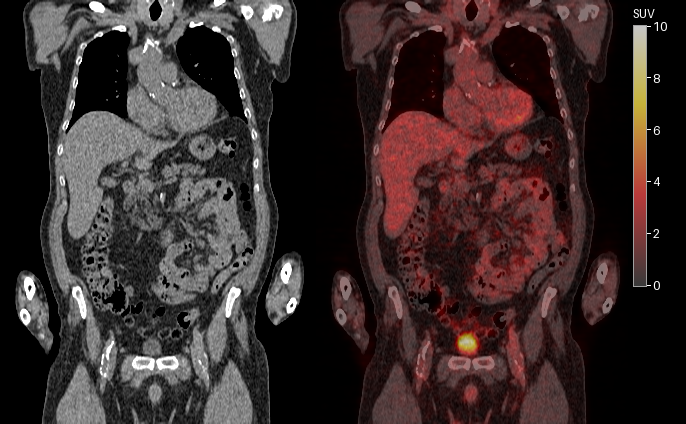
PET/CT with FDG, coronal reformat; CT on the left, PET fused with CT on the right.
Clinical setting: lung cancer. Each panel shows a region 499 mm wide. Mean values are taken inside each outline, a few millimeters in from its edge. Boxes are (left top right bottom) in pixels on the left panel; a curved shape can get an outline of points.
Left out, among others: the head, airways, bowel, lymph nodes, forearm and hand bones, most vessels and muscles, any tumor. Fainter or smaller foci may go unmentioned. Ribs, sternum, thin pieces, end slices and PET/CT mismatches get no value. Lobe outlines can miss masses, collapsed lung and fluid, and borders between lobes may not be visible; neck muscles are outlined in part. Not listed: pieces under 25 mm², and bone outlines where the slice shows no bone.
The plane lies in the middle of the trunk.
[{"structure": "urinary bladder", "location": "(143 340 160 354)", "uptake": "peak SUV 9.5 in this picture"}, {"structure": "gallbladder", "location": "(101 176 111 185)"}, {"structure": "liver", "location": "(62 111 176 237)", "uptake": "SUVmean 2.5"}, {"structure": "right lower lobe", "location": "outline 79,103 93,103 94,105 100,105 104,110 84,112 68,127 74,107"}, {"structure": "right middle lobe", "location": "(75 83 126 117)", "uptake": "SUVmean 0.6"}, {"structure": "left upper lobe", "location": "(176 26 245 121)", "uptake": "SUVmean 0.5"}, {"structure": "right upper lobe", "location": "(77 32 128 83)", "uptake": "SUVmean 0.5"}, {"structure": "pancreas", "location": "(130 182 154 230) and (162 163 204 175)", "uptake": "SUVmean 1.2"}, {"structure": "stomach", "location": "(188 135 215 158)", "uptake": "SUVmean 1.7"}, {"structure": "left thyroid lobe", "location": "(155 2 172 27)", "uptake": "SUVmean 1.3"}, {"structure": "right thyroid lobe", "location": "(137 0 154 25)", "uptake": "SUVmean 1.3"}, {"structure": "myocardium", "location": "outline 185,84 201,86 212,94 215,99 215,115 204,127 190,132 179,132 169,127 165,109 173,121 180,126 198,124 204,119 209,110 207,99 198,91 175,93 175,88", "uptake": "SUVmean 2.3"}, {"structure": "right atrium", "location": "(127 86 163 132)", "uptake": "SUVmean 1.9"}, {"structure": "left ventricle", "location": "(163 92 208 125)", "uptake": "SUVmean 2.4"}, {"structure": "aorta", "location": "(136 47 167 100)", "uptake": "SUVmean 1.9"}, {"structure": "left external iliac or femoral artery", "location": "(193 326 207 369)", "uptake": "SUVmean 2.1"}, {"structure": "right external iliac or femoral artery", "location": "outline 112,336 114,339 107,353 107,370 105,374 101,374 99,370 105,343", "uptake": "SUVmean 1.4"}, {"structure": "left external iliac or femoral vein", "location": "(190 343 199 369)", "uptake": "SUVmean 1.4"}, {"structure": "right external iliac or femoral vein", "location": "(107 347 116 372)", "uptake": "SUVmean 1.1"}, {"structure": "portal and splenic vein", "location": "(138 176 159 190) and (163 174 175 183) and (121 159 126 168)"}, {"structure": "pulmonary artery", "location": "(159 64 175 82)", "uptake": "SUVmean 1.8"}, {"structure": "left gluteus minimus", "location": "(232 304 235 310)"}, {"structure": "left iliopsoas", "location": "(207 296 226 361)", "uptake": "SUVmean 0.8"}, {"structure": "right iliopsoas", "location": "(85 313 100 359)", "uptake": "SUVmean 0.6"}, {"structure": "left pubic bone", "location": "(157 356 177 370)", "uptake": "SUVmean 1.3"}, {"structure": "left ilium", "location": "(226 287 239 316)", "uptake": "SUVmean 1.1"}, {"structure": "right pubic bone", "location": "(132 356 153 369)", "uptake": "SUVmean 1.3"}, {"structure": "right ilium", "location": "(72 285 85 318)", "uptake": "SUVmean 1.1"}, {"structure": "left clavicle", "location": "(214 0 224 5)"}, {"structure": "right clavicle", "location": "(90 2 103 12)", "uptake": "SUVmean 0.7"}, {"structure": "left humerus", "location": "(262 4 282 22)", "uptake": "SUVmean 0.5"}, {"structure": "left scapula", "location": "(241 6 251 18)"}, {"structure": "right ribs", "location": "(112 26 125 31) and (94 32 101 37) and (80 43 85 48) and (76 56 81 65) and (73 77 76 87) and (69 101 74 110) and (63 120 67 130) and (57 144 62 153) and (60 176 64 183)"}, {"structure": "left ribs", "location": "(190 23 201 27) and (212 26 219 31) and (227 36 232 42) and (232 49 235 55) and (233 68 239 78) and (239 88 243 98) and (244 109 249 117) and (251 129 256 138) and (254 158 257 166) and (254 184 258 190)"}]
On PET there is increased uptake at (140 332 161 352), in or next to the urinary bladder (peak SUV 9.5 in this picture).